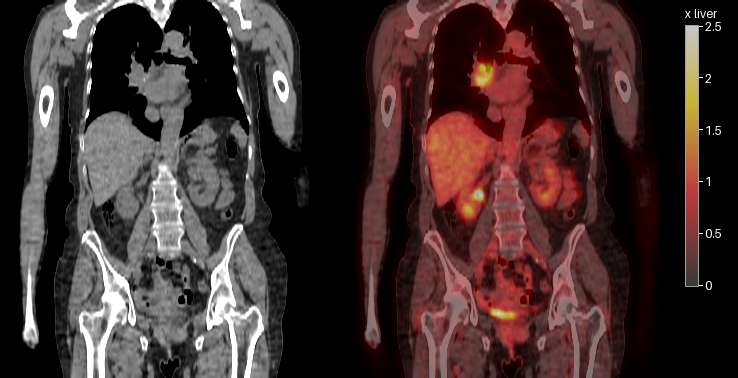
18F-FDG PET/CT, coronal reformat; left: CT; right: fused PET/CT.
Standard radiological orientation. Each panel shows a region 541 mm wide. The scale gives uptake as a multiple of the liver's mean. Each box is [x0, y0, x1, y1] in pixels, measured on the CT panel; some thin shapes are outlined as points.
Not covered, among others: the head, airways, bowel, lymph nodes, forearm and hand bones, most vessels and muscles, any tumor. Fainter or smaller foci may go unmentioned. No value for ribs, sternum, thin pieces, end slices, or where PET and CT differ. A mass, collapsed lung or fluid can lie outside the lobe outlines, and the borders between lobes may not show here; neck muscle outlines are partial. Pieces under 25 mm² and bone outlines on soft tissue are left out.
The plane lies in the middle of the trunk.
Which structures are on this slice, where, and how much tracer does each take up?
[{"structure": "left adrenal gland", "location": "[181, 147, 184, 158]"}, {"structure": "right adrenal gland", "location": "[141, 156, 150, 168]"}, {"structure": "left kidney", "location": "[187, 156, 218, 205]", "uptake": "mean uptake 1.0 times the liver's"}, {"structure": "right kidney", "location": "[116, 184, 138, 218]", "uptake": "mean uptake 1.2 times the liver's"}, {"structure": "liver", "location": "[85, 112, 150, 205]", "uptake": "here 1.1 times the whole liver's mean"}, {"structure": "left lower lobe", "location": "[181, 56, 247, 133]", "uptake": "mean uptake 0.2 times the liver's"}, {"structure": "right lower lobe", "location": "outline 129,97 144,97 143,115 149,125 156,125 157,122 162,122 158,140 155,140 155,137 150,136 149,133 144,133 136,124 133,124 134,119 129,111 120,111 119,108 110,108 109,111 102,111 101,115 96,115 86,124 90,109 93,106 98,106 99,103 108,103 109,100 128,100 and [154, 53, 160, 61]", "uptake": "mean uptake 0.3 times the liver's"}, {"structure": "right middle lobe", "location": "[90, 78, 136, 108]", "uptake": "mean uptake 0.2 times the liver's"}, {"structure": "left upper lobe", "location": "[165, 0, 232, 77]", "uptake": "mean uptake 0.1 times the liver's"}, {"structure": "right upper lobe", "location": "[92, 3, 162, 86]", "uptake": "mean uptake 0.2 times the liver's"}, {"structure": "pancreas", "location": "[199, 147, 215, 155]"}, {"structure": "spleen", "location": "[231, 122, 246, 146]", "uptake": "mean uptake 0.4 times the liver's"}, {"structure": "stomach", "location": "[186, 122, 215, 146]", "uptake": "mean uptake 0.7 times the liver's"}, {"structure": "left atrium", "location": "[146, 75, 178, 102]", "uptake": "mean uptake 0.7 times the liver's"}, {"structure": "aorta", "location": "[161, 106, 183, 161] and [165, 31, 183, 46]", "uptake": "mean uptake 0.7 times the liver's"}, {"structure": "left iliac vein", "location": "outline 181,241 186,241 194,252 200,256 204,262 203,268 200,268 195,258 192,258 191,255 188,255 187,252 184,252 184,250 181,249"}, {"structure": "right iliac vein", "location": "[145, 234, 154, 252] and [133, 262, 140, 280]"}, {"structure": "inferior vena cava", "location": "[145, 106, 158, 121] and [145, 144, 153, 155]"}, {"structure": "pulmonary artery", "location": "[176, 47, 191, 55] and [137, 72, 150, 77]"}, {"structure": "left gluteus medius", "location": "[234, 234, 264, 305]", "uptake": "mean uptake 0.3 times the liver's"}, {"structure": "right gluteus medius", "location": "[69, 247, 92, 315]", "uptake": "mean uptake 0.3 times the liver's"}, {"structure": "left gluteus minimus", "location": "[228, 259, 244, 305]"}, {"structure": "right gluteus minimus", "location": "[86, 259, 103, 308]", "uptake": "mean uptake 0.3 times the liver's"}, {"structure": "left iliopsoas", "location": "outline 182,194 203,228 208,255 213,256 217,247 224,241 224,252 219,265 216,265 215,268 209,268 205,259 200,258 191,243 183,215 184,203", "uptake": "mean uptake 0.3 times the liver's"}, {"structure": "right iliopsoas", "location": "outline 145,203 147,203 147,208 149,209 149,224 144,249 130,274 127,277 122,277 121,274 117,274 110,262 107,261 105,250 115,259 120,259 121,262 126,261 128,241 133,233 135,222 139,218 139,212", "uptake": "mean uptake 0.3 times the liver's"}, {"structure": "left ilium and acetabulum", "location": "outline 234,225 242,225 242,230 239,231 236,237 227,262 227,274 231,284 234,305 224,305 219,312 221,321 219,324 213,324 208,330 206,316 211,296 211,275 217,266 221,265 226,255 228,237", "uptake": "mean uptake 0.4 times the liver's"}, {"structure": "left inferior pubic (ischiopubic) ramus and ischium", "location": "[195, 337, 203, 349]"}, {"structure": "right ilium and acetabulum", "location": "outline 86,231 95,231 103,255 109,265 117,275 121,275 126,281 135,316 134,324 130,324 127,321 128,309 123,308 119,302 104,302 103,269 92,247 88,246 87,243 82,243 83,234", "uptake": "mean uptake 0.4 times the liver's"}, {"structure": "right inferior pubic (ischiopubic) ramus", "location": "[140, 337, 147, 349]"}, {"structure": "left femur", "location": "[215, 303, 263, 377]", "uptake": "mean uptake 0.2 times the liver's"}, {"structure": "right femur", "location": "[80, 300, 126, 377]", "uptake": "mean uptake 0.3 times the liver's"}, {"structure": "left humerus", "location": "[274, 72, 287, 102]", "uptake": "mean uptake 0.2 times the liver's"}, {"structure": "right humerus", "location": "[39, 84, 52, 127]", "uptake": "mean uptake 0.3 times the liver's"}, {"structure": "left scapula", "location": "outline 219,0 240,0 239,5 242,18 245,22 250,22 250,27 241,27 238,12 235,11 233,6 229,5 228,2 219,2"}, {"structure": "right scapula", "location": "outline 68,0 74,0 76,12 89,12 90,9 97,9 101,3 107,3 107,5 99,8 98,11 92,11 91,15 86,15 79,22 75,36 65,36 63,31 67,31 71,27 65,8", "uptake": "mean uptake 0.3 times the liver's"}, {"structure": "vertebrae (parts of 7 levels)", "location": "[148, 0, 154, 2] and [139, 0, 172, 18] and [155, 19, 166, 27] and [154, 166, 175, 183] and [151, 187, 179, 205] and [152, 209, 181, 227] and [154, 228, 183, 249]", "uptake": "mean uptake 0.5 times the liver's"}, {"structure": "right ribs", "location": "[113, 0, 142, 8] and [98, 12, 103, 21] and [91, 28, 95, 36] and [87, 44, 91, 52] and [87, 62, 91, 71] and [87, 78, 91, 93] and [85, 109, 88, 121] and [80, 137, 83, 149] and [83, 166, 85, 174]"}, {"structure": "left ribs", "location": "[213, 3, 218, 8] and [222, 16, 227, 21] and [227, 28, 231, 36] and [231, 47, 235, 55] and [234, 66, 237, 74] and [237, 87, 243, 102] and [247, 116, 250, 124] and [249, 147, 251, 158]"}]
On PET there is increased uptake at [133, 191, 140, 199], in or next to the right kidney (peak over 2.5 x liver, where the scale ends).
Focal uptake in the chest, right of the midline, next to the pulmonary artery, at [133, 75, 149, 86]: peak uptake 2.1 times the liver's mean. There is a focus of increased uptake in the chest, right of the midline, next to the pulmonary artery (peak uptake 1.9 times the liver's mean), at [137, 62, 150, 68].
Further areas of uptake in the abdomen or pelvis: [151, 312, 161, 315]; peak over 2.5 x liver, where the scale ends.